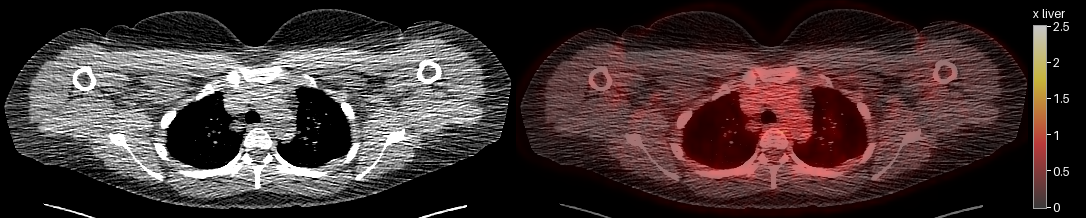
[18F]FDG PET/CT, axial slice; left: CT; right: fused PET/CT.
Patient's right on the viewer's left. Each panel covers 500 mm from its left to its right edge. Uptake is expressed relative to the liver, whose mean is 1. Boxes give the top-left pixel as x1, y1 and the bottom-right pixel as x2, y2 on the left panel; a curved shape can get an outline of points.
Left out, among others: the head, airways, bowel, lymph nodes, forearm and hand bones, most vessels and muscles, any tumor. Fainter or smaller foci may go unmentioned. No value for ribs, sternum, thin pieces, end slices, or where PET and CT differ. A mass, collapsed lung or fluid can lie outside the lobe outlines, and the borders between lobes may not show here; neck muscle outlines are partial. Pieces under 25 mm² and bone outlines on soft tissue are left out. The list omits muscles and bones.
The slice passes through the chest.
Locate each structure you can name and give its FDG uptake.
Left lower lobe at x1=282 y1=154 x2=315 y2=164. The left upper lobe is at x1=278 y1=88 x2=349 y2=164, mean uptake 0.4 times the liver's. Right upper lobe, x1=169 y1=93 x2=243 y2=167, mean uptake 0.3 times the liver's. The aorta is at x1=258 y1=95 x2=294 y2=138, mean uptake 0.8 times the liver's.